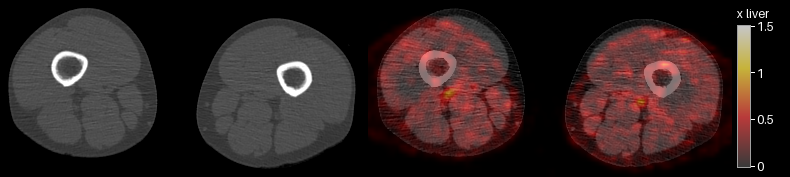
PET/CT with FDG, axial slice (bone window); left: CT; right: fused PET/CT.
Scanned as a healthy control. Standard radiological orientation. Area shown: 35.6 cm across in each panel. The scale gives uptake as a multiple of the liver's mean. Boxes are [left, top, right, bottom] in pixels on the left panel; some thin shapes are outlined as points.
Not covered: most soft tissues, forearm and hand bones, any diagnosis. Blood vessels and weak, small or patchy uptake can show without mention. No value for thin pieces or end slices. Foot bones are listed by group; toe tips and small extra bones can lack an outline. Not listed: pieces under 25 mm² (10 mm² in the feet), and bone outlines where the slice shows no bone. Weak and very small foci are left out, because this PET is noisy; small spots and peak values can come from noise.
Thigh level.
| Structure | Location | Uptake |
|---|---|---|
| left femur | [276, 60, 312, 97] | mean uptake 0.2 times the liver's |
| right femur | [51, 50, 88, 87] | mean uptake 0.2 times the liver's |